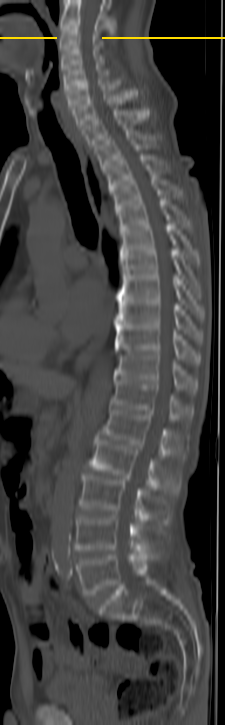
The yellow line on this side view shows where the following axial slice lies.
Level: C3.
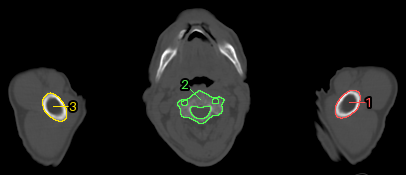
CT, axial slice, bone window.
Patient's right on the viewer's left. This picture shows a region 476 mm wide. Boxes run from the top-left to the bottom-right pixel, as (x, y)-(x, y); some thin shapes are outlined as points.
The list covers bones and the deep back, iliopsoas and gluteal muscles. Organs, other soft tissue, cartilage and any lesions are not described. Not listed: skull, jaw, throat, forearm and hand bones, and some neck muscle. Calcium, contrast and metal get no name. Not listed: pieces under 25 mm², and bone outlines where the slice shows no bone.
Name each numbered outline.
1: left humerus
2: C3 vertebra
3: right humerus